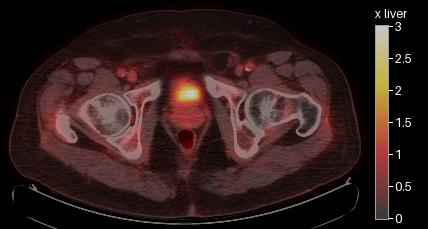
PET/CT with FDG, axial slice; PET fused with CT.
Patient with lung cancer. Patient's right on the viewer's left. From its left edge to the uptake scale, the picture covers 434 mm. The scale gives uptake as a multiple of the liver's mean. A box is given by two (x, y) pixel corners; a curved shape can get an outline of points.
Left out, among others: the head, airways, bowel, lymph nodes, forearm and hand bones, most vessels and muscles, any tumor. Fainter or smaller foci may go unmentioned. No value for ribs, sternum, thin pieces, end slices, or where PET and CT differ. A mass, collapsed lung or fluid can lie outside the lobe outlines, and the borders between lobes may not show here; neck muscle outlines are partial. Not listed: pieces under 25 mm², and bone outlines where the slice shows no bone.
The slice passes through the pelvis.
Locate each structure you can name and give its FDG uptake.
| Structure | Location | Uptake |
|---|---|---|
| urinary bladder | (170, 79)-(202, 105) | peak above 3 times the liver's mean, the top of the scale |
| left femoral artery | (244, 62)-(253, 70) | - |
| right external iliac or femoral artery | (118, 69)-(125, 76) | - |
| left femoral vein | (234, 65)-(243, 75) | - |
| right external iliac or femoral vein | (127, 71)-(136, 82) | - |
| left gluteus maximus | outline (322, 131) (328, 133) (325, 146) (302, 165) (272, 181) (231, 194) (213, 192) (205, 185) (206, 179) (213, 174) (245, 166) (276, 150) (305, 142) | mean uptake 0.2 times the liver's |
| right gluteus maximus | outline (48, 137) (64, 145) (99, 154) (159, 179) (168, 185) (171, 192) (165, 198) (155, 199) (87, 175) (48, 152) (44, 146) | mean uptake 0.3 times the liver's |
| right gluteus medius | (39, 93)-(56, 131) | mean uptake 0.5 times the liver's |
| left iliopsoas | (250, 65)-(284, 87) | mean uptake 0.3 times the liver's |
| right iliopsoas | (94, 69)-(118, 88) | mean uptake 0.3 times the liver's |
| left acetabulum, superior pubic ramus and ischium | outline (205, 77) (239, 89) (245, 94) (237, 109) (238, 117) (252, 121) (264, 131) (256, 151) (248, 157) (239, 156) (234, 149) (228, 100) (223, 96) (213, 96) (207, 89) | mean uptake 0.4 times the liver's |
| right acetabulum, superior pubic ramus and ischium | outline (155, 82) (159, 83) (160, 91) (143, 107) (139, 131) (141, 151) (137, 158) (131, 159) (109, 143) (107, 137) (134, 124) (135, 109) (123, 94) | mean uptake 0.5 times the liver's |
| left femur | (245, 88)-(320, 136) | mean uptake 0.2 times the liver's |
| right femur | (78, 93)-(130, 137) and (56, 111)-(75, 141) | mean uptake 0.2 times the liver's |